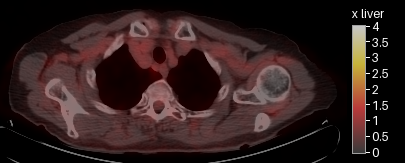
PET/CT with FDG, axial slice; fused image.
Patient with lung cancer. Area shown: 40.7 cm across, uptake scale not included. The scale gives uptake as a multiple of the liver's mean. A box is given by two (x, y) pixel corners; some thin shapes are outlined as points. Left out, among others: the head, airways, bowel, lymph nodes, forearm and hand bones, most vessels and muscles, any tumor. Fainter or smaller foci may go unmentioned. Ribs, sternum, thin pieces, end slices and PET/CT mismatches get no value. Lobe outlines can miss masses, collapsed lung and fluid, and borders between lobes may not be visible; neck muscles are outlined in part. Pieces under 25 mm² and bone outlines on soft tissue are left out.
The slice passes through the chest.
Structures:
Left upper lobe: (167, 51)-(218, 110); mean uptake 0.2 times the liver's
Right upper lobe: (97, 46)-(160, 108); mean uptake 0.2 times the liver's
Left deep back muscles: (161, 117)-(184, 132); mean uptake 0.3 times the liver's
Right deep back muscles: (129, 116)-(153, 132); mean uptake 0.3 times the liver's
Left clavicle: (175, 22)-(196, 41); mean uptake 0.2 times the liver's
Right clavicle: (128, 20)-(148, 36); mean uptake 0.3 times the liver's
Left humerus: (256, 65)-(290, 103); mean uptake 0.1 times the liver's
Left scapula: (233, 86)-(266, 104) and (255, 113)-(272, 130); mean uptake 0.2 times the liver's
Right scapula: (45, 78)-(84, 136); mean uptake 0.3 times the liver's
Vertebrae (parts of two levels): (147, 80)-(172, 98) and outline (150, 98) (155, 100) (151, 107) (157, 115) (165, 107) (162, 100) (167, 100) (172, 108) (183, 115) (184, 119) (179, 120) (168, 114) (156, 117) (148, 114) (135, 116) (134, 111) (145, 107)
Right ribs: (104, 37)-(121, 58) and (87, 70)-(95, 87) and (138, 94)-(147, 106) and (96, 102)-(116, 113)
Left ribs: (205, 53)-(220, 74) and (218, 86)-(227, 100) and outline (174, 99) (187, 110) (208, 110) (210, 112) (203, 116) (187, 116) (183, 111) (171, 106)